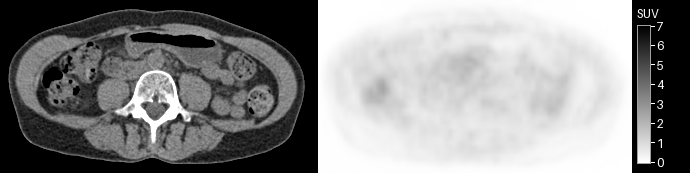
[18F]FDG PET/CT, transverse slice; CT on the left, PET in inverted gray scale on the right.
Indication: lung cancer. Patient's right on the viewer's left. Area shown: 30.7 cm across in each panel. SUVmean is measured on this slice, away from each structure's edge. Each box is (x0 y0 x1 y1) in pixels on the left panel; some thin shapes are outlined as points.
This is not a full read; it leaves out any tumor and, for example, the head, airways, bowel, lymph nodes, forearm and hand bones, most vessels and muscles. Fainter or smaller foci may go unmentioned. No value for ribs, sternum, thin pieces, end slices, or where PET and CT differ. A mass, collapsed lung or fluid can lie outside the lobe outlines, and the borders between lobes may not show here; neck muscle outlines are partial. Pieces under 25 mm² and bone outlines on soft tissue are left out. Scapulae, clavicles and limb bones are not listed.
Abdominal level.
[{"structure": "stomach", "location": "(156 32 221 65)", "uptake": "SUVmean 0.6"}, {"structure": "aorta", "location": "(146 51 164 68)", "uptake": "SUVmean 1.8"}, {"structure": "left deep back muscles", "location": "(160 121 218 157)", "uptake": "SUVmean 0.7"}, {"structure": "right deep back muscles", "location": "(88 118 148 157)", "uptake": "SUVmean 0.7"}, {"structure": "left psoas", "location": "(180 74 208 108)", "uptake": "SUVmean 0.9"}, {"structure": "right psoas", "location": "(99 75 128 107)", "uptake": "SUVmean 1.1"}, {"structure": "vertebra", "location": "outline 149,71 162,71 173,79 177,101 189,113 188,121 178,113 158,124 154,129 154,141 150,138 150,125 145,119 131,113 117,113 131,101 138,80", "uptake": "SUVmean 1.2"}]